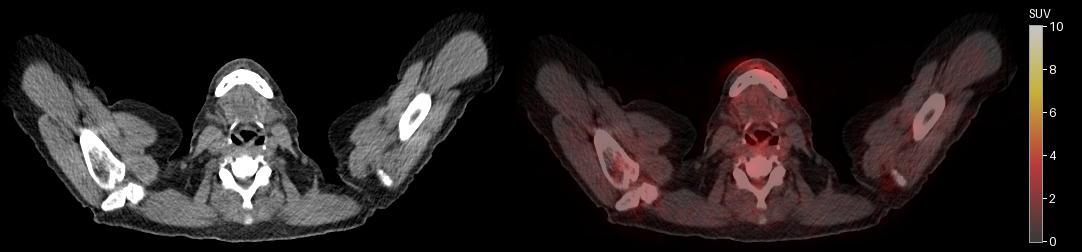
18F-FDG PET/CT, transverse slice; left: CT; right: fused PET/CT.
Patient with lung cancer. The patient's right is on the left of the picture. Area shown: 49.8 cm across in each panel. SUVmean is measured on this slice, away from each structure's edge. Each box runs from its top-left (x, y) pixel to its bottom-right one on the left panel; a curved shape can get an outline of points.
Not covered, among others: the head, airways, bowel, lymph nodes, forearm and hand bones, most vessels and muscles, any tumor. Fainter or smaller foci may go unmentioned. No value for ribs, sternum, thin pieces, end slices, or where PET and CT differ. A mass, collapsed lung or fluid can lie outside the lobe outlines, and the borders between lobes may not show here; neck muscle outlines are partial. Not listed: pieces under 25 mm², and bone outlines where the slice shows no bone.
Level of the middle cervical spine.
Anatomy and uptake:
- Left paraspinal muscles (part): (254, 187) to (277, 213); mean SUV 0.7
- Right paraspinal muscles (part): (212, 190) to (239, 215); mean SUV 0.9
- Right clavicle: (126, 184) to (144, 201)
- Left humerus: (399, 93) to (430, 140); mean SUV 1.0
- Right humerus: (80, 129) to (124, 191); mean SUV 1.3
- Left scapula: (378, 171) to (391, 185)
- Right scapula: (102, 182) to (126, 210); mean SUV 1.2
- Cervical vertebrae (parts of two levels): (220, 156) to (265, 172) and outline (263, 167) (270, 168) (267, 183) (258, 184) (250, 197) (251, 207) (243, 207) (244, 197) (234, 187) (224, 184) (220, 170) (227, 170) (234, 183) (247, 190) and (234, 167) to (256, 176); mean SUV 1.7
There is a focus of increased uptake at the level of the middle of the neck, over 4 cm in front of the spine, near the midline (SUV up to 3.3 here), at (238, 65) to (250, 72).